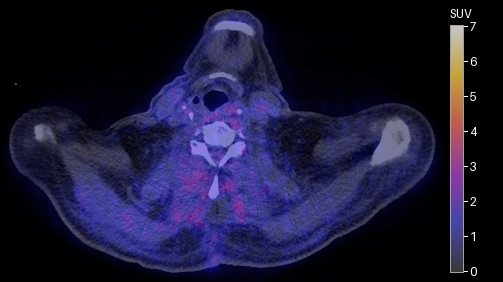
PET/CT with FDG, axial view; fused image.
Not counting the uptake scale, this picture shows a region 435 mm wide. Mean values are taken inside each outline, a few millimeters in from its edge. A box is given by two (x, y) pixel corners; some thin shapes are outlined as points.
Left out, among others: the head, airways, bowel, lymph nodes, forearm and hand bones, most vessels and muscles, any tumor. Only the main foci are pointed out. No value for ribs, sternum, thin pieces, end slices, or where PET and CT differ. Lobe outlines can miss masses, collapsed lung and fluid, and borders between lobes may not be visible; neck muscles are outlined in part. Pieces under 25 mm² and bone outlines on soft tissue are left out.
Level of the middle cervical spine.
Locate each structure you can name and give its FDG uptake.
[{"structure": "left deep back muscles (part)", "location": "(223, 163)-(257, 216)", "uptake": "SUVmean about 1.6"}, {"structure": "right deep back muscles (part)", "location": "(175, 166)-(205, 214)", "uptake": "SUVmean about 1.8"}, {"structure": "left scapula", "location": "(369, 119)-(408, 166)", "uptake": "SUVmean about 0.4"}, {"structure": "right scapula", "location": "(35, 125)-(52, 141)"}, {"structure": "cervical vertebrae (parts of three levels)", "location": "(204, 122)-(234, 141) and (238, 128)-(244, 138) and (205, 134)-(232, 145) and outline (190, 140) (204, 143) (215, 162) (220, 162) (224, 158) (231, 145) (243, 142) (244, 147) (240, 155) (231, 155) (223, 164) (213, 165) (206, 156) (192, 153) and (208, 177)-(218, 198)", "uptake": "SUVmean about 1.5"}]